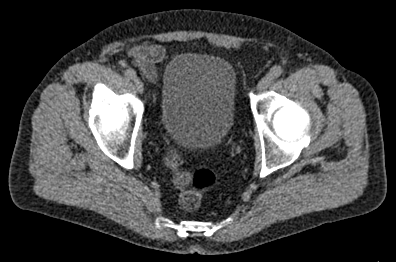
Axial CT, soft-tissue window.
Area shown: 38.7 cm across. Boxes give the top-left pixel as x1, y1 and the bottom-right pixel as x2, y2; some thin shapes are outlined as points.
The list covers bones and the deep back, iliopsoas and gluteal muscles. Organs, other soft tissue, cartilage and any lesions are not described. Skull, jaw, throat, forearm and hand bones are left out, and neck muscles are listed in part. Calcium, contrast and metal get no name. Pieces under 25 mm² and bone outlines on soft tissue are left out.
The slice passes through the pelvis.
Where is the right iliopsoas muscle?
At x1=77 y1=63 x2=133 y2=93.
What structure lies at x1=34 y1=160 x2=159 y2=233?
Right gluteus maximus.
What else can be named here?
Right gluteus medius: x1=31 y1=100 x2=79 y2=170
Left femur: x1=272 y1=102 x2=311 y2=142
Right gluteus minimus: x1=65 y1=96 x2=101 y2=155
Left gluteus minimus: x1=309 y1=102 x2=341 y2=156
Right iliac bone and acetabulum: x1=89 y1=83 x2=142 y2=169
Left gluteus medius: x1=323 y1=114 x2=359 y2=170
Left iliac bone and acetabulum: x1=249 y1=91 x2=308 y2=176
Sacrum: x1=156 y1=217 x2=231 y2=236
Left gluteus maximus: x1=232 y1=167 x2=364 y2=233
Left iliopsoas muscle: x1=272 y1=70 x2=327 y2=95